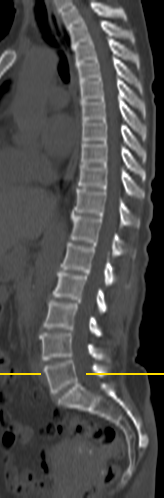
The yellow line on this side view shows where the following axial slice lies.
The slice is at L5.
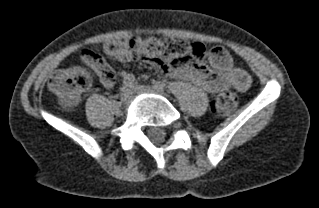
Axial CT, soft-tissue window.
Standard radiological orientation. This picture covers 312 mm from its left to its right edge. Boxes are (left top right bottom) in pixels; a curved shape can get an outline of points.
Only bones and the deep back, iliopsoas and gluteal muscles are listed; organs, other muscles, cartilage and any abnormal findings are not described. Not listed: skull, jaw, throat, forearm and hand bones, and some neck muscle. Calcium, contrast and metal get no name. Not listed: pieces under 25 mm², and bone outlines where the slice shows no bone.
Structures:
L5 vertebra: (111 94 179 167) and (170 137 186 148)
Left ilium: outline 271,79 279,83 278,96 236,129 221,159 215,165 211,164 208,158 211,139 243,113
Right ilium: outline 40,109 92,137 101,149 98,158 88,153 72,136 46,121
Sacrum: (180 131 189 139)
Left deep back muscles: (168 153 206 179)
Right deep back muscles: (103 149 153 181)
Left gluteus medius: outline 268,105 273,106 269,122 249,141 230,150 228,146 234,134
Left psoas: (170 82 206 115)
Left iliacus: (219 111 238 127)
Right psoas: (85 96 119 125)